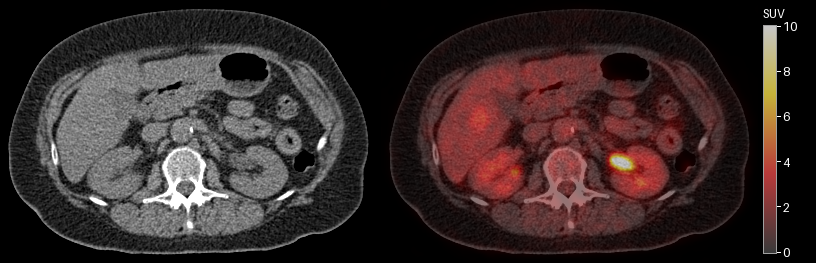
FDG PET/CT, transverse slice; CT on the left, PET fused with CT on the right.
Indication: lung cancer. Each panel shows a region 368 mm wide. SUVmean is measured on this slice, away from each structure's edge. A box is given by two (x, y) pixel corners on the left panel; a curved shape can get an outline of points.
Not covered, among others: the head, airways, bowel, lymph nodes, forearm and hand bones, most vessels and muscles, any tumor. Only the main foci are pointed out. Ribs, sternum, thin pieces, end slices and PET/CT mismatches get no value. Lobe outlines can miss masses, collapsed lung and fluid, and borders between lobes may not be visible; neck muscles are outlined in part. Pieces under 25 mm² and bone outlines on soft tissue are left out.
The slice passes through the abdomen.
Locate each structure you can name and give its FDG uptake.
On this slice:
Gallbladder: (111, 90)-(137, 115); mean SUV 1.2, below the liver
Left kidney: (230, 145)-(287, 197); mean SUV 3.0, above the liver
Right kidney: (88, 145)-(141, 198); mean SUV 3.0, above the liver
Liver: outline (184, 55) (221, 57) (201, 74) (179, 78) (163, 87) (141, 87) (132, 95) (111, 89) (115, 104) (129, 115) (127, 127) (120, 140) (97, 157) (80, 180) (68, 180) (57, 149) (56, 131) (65, 108) (81, 87) (82, 79) (90, 71) (111, 62) (133, 59) (143, 65); mean SUV 2.2
Pancreas: (151, 90)-(201, 120); mean SUV 1.6, below the liver
Stomach with its contents: (173, 53)-(270, 97); mean SUV 0.7, well below the liver
Aorta: (170, 119)-(192, 141); mean SUV 2.2, similar to the liver
IVC: (142, 122)-(164, 141); mean SUV 1.6, below the liver
Left paraspinal muscles: (194, 199)-(257, 234); mean SUV 1.1
Right paraspinal muscles: (114, 205)-(184, 235); mean SUV 1.1
Left psoas muscle: (207, 161)-(220, 184)
Right psoas muscle: (148, 165)-(160, 187)
Vertebrae (parts of two levels): outline (176, 148) (189, 148) (198, 153) (204, 164) (201, 184) (207, 190) (227, 197) (213, 195) (203, 201) (196, 197) (187, 209) (178, 198) (172, 204) (158, 200) (145, 203) (144, 199) (163, 195) (170, 187) (164, 162) and (174, 201)-(180, 207); mean SUV 2.0
Right ribs: (51, 141)-(56, 163) and (90, 196)-(106, 205)
Left ribs: (318, 138)-(324, 149) and (279, 190)-(294, 199)
Increased uptake in or close to the left kidney lies at (228, 153)-(255, 173) and (255, 178)-(264, 186); brightest of these: peak above the display maximum of SUV 10. On PET there is increased uptake at (130, 168)-(137, 176), in or next to the right kidney (SUV up to 5.3 here).